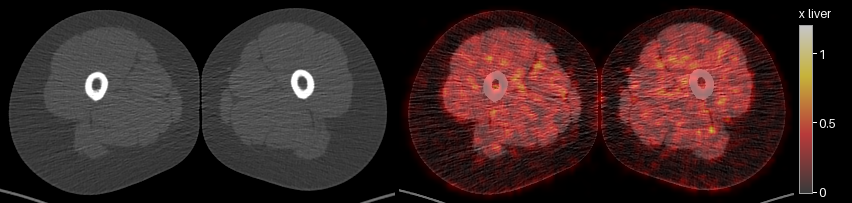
[18F]FDG PET/CT, transverse slice (bone window); left: CT; right: fused PET/CT.
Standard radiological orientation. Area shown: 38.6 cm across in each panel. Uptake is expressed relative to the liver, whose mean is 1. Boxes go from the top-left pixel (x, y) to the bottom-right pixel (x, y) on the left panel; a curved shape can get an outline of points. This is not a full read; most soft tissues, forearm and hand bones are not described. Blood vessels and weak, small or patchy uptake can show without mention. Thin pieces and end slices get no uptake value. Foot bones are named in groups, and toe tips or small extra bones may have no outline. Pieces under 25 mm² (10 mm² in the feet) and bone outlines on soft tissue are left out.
Thighs.
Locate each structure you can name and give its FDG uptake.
[{"structure": "left femur", "location": "(290, 68) to (314, 99)", "uptake": "about 0.3 x liver"}, {"structure": "right femur", "location": "(84, 70) to (108, 101)", "uptake": "about 0.3 x liver"}]